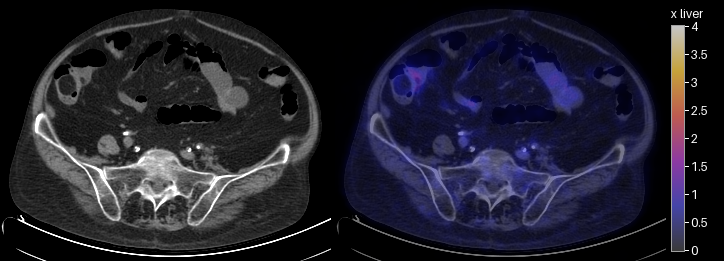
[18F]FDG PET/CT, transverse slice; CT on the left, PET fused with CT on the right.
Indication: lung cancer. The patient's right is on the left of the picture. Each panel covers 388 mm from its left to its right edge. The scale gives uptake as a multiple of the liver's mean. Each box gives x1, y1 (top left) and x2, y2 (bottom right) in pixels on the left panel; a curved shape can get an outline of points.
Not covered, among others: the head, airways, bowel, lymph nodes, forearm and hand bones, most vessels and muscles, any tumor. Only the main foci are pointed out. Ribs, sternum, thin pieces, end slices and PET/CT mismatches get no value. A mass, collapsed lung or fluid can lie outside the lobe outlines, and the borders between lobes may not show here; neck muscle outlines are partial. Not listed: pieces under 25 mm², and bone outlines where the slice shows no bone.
Pelvic level.
| Structure | Location | Uptake |
|---|---|---|
| left iliac artery | x1=196 y1=144 x2=202 y2=148 | - |
| left iliac vein | x1=181 y1=150 x2=194 y2=159 | - |
| right iliac vein | x1=123 y1=137 x2=132 y2=147 | - |
| left deep back muscles | x1=160 y1=205 x2=183 y2=229 | mean uptake 0.3 times the liver's |
| right deep back muscles | x1=124 y1=204 x2=150 y2=227 | mean uptake 0.3 times the liver's |
| left gluteus maximus | x1=208 y1=203 x2=243 y2=225 | mean uptake 0.3 times the liver's |
| right gluteus maximus | x1=71 y1=191 x2=97 y2=216 | mean uptake 0.4 times the liver's |
| left gluteus medius | x1=219 y1=165 x2=282 y2=204 | mean uptake 0.3 times the liver's |
| right gluteus medius | outline 37,137 90,182 92,194 71,184 44,162 35,145 | mean uptake 0.4 times the liver's |
| left iliopsoas | x1=202 y1=147 x2=228 y2=172 | - |
| right psoas | x1=99 y1=136 x2=117 y2=154 | mean uptake 0.3 times the liver's |
| right iliacus | x1=74 y1=152 x2=102 y2=164 | - |
| left ilium | outline 282,144 287,144 289,149 284,163 259,169 229,182 204,218 196,225 188,223 189,212 209,189 215,177 250,171 267,160 | mean uptake 0.3 times the liver's |
| right ilium | outline 41,113 46,115 51,132 63,147 81,162 102,171 117,200 118,220 110,219 103,212 85,170 36,133 35,122 | mean uptake 0.3 times the liver's |
| sacrum | x1=103 y1=152 x2=214 y2=210 | mean uptake 0.4 times the liver's |